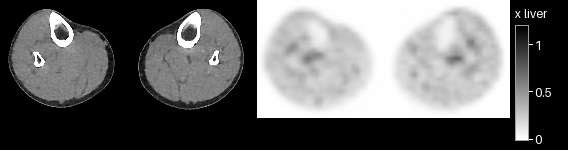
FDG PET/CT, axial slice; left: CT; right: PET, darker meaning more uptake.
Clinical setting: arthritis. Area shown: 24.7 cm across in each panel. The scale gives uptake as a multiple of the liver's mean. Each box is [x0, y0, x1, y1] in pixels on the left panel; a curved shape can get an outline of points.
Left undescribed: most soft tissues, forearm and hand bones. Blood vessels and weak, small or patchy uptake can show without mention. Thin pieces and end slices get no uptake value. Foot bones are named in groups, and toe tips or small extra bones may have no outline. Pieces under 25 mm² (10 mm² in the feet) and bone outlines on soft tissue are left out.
Lower legs.
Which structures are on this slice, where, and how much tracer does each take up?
Left fibula at [209, 50, 219, 64]. Right fibula: [33, 51, 44, 65]. Left tibia [177, 11, 201, 49]: mean uptake 0.1 times the liver's. Right tibia, [48, 11, 73, 47], mean uptake 0.1 times the liver's.